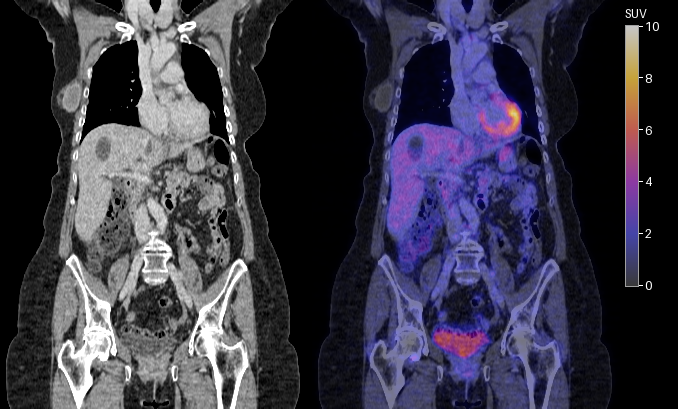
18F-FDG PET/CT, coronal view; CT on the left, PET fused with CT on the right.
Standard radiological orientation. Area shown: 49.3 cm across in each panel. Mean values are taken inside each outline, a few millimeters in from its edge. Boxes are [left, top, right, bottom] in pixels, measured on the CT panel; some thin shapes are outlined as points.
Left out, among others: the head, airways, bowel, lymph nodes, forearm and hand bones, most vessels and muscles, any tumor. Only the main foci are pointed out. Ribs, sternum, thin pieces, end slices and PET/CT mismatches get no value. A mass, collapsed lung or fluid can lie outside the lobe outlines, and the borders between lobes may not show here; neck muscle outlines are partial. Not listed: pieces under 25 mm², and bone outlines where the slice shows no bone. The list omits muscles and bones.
The plane lies in the middle of the trunk.
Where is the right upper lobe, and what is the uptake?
At [88, 41, 140, 98]; SUVmean 0.4, well below the liver.
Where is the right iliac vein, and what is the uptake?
Outline 136,253 139,253 141,257 141,264 126,294 119,299 119,293 127,279; SUVmean 1.8, below the liver.
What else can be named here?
Liver: [74, 124, 165, 241] and [168, 143, 191, 157]; SUVmean 2.8
Portal and splenic vein: [108, 171, 149, 181] and [164, 171, 168, 175]; SUVmean 2.4, similar to the liver
Left lower lobe: [210, 120, 228, 140]
Aorta: [150, 41, 175, 70] and [147, 197, 166, 230] and [159, 92, 168, 102]; SUVmean 1.7, below the liver
Right ventricle: [156, 124, 169, 134]
Right lower lobe: outline 97,118 118,118 129,125 117,123 116,121 100,123 96,127 87,130 82,136 84,122 86,120 96,120
Left thyroid lobe: [156, 0, 171, 27]; SUVmean 1.2, below the liver
Left upper lobe: [181, 43, 226, 132]; SUVmean 0.5, well below the liver
Left ventricle: [167, 99, 202, 132]; SUVmean 3.2, similar to the liver
Urinary bladder: [120, 334, 175, 350]; peak SUV 5.9 in this picture
Myocardium: outline 183,98 196,99 207,107 209,127 200,138 180,138 172,134 168,128 167,111 171,114 175,127 182,133 195,133 202,127 203,113 201,109 193,102 182,100; SUVmean 4.5, above the liver
Right middle lobe: [86, 90, 141, 125]; SUVmean 0.5, well below the liver
Stomach: [186, 146, 204, 172]; SUVmean 2.5, similar to the liver
Pancreas: [130, 180, 144, 203] and [170, 167, 181, 173]; SUVmean 2.8, similar to the liver
Pulmonary artery: [159, 62, 182, 82]; SUVmean 1.8, below the liver
Inferior vena cava: [134, 203, 148, 241]; SUVmean 1.5, below the liver
Right atrium: [137, 94, 166, 132]; SUVmean 1.7, below the liver
Left iliac vein: outline 168,261 175,266 177,275 191,298 191,307 186,305 180,295 180,291 171,279 167,267; SUVmean 1.4, below the liver
Right thyroid lobe: [139, 0, 155, 23]; SUVmean 1.3, below the liver